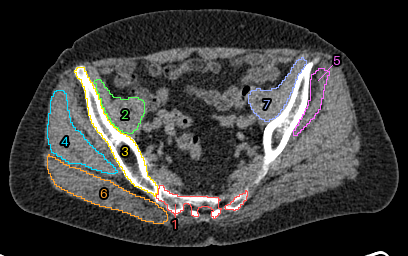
CT, axial slice, soft-tissue window.
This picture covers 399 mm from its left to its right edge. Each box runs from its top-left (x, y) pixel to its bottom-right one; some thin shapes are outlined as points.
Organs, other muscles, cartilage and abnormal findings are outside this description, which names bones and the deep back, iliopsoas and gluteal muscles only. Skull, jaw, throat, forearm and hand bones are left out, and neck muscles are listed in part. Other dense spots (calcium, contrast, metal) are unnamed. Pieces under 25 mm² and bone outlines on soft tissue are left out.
Pelvis.
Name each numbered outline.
1: sacrum
2: right iliopsoas muscle
3: right iliac bone
4: right gluteus medius
5: left gluteus minimus
6: right gluteus maximus
7: left iliopsoas muscle
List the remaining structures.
Left iliac bone: outline (315, 59) (307, 79) (303, 113) (290, 131) (283, 149) (265, 164) (265, 128) (287, 106) (299, 74)
Left gluteus maximus: outline (344, 145) (352, 145) (355, 151) (354, 172) (346, 178) (295, 196) (260, 215) (248, 216) (244, 212) (245, 205) (279, 177)
Left gluteus medius: (284, 71) to (350, 164)
Right gluteus minimus: outline (71, 80) (80, 88) (84, 112) (106, 144) (106, 150) (99, 149) (76, 123) (67, 96)